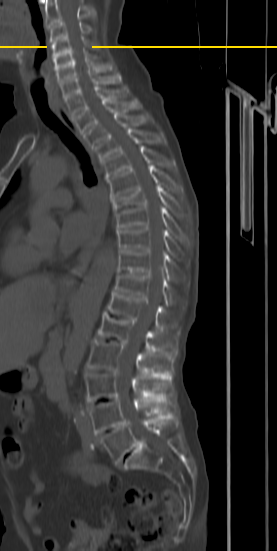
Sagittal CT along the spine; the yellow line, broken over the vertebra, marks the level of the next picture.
Level: C4.
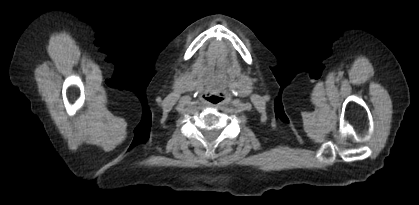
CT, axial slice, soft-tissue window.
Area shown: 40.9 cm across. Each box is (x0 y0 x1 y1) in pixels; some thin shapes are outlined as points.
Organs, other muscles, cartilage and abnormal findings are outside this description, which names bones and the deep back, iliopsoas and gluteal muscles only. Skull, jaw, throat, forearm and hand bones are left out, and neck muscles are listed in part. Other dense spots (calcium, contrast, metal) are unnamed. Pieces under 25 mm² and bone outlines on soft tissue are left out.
| Structure | Location |
|---|---|
| C4 vertebra | outline 203,110 233,116 233,119 227,118 223,126 194,127 207,143 237,129 235,135 220,140 209,154 200,140 182,130 188,123 186,115 190,117 188,125 191,126 196,121 194,117 |
| part of C5 | (222 120 237 133) |
| left clavicle | (318 143 335 158) |
| left humerus | (339 95 372 143) |
| right humerus | (63 74 83 114) |
| left scapula | (335 138 370 160) |